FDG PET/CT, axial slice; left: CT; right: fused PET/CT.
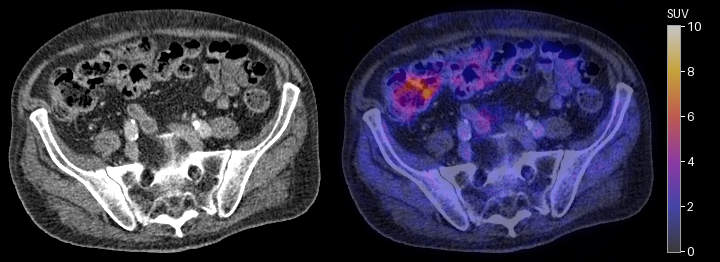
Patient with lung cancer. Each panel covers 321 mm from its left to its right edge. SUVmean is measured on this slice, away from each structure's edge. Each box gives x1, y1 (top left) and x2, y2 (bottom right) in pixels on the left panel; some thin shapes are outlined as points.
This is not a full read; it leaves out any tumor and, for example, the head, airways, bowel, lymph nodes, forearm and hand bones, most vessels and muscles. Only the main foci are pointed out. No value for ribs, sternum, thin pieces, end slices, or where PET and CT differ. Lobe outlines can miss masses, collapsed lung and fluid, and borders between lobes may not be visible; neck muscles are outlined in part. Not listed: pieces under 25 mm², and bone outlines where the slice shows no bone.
Pelvis.
[{"structure": "left iliac artery", "location": "x1=194 y1=120 x2=211 y2=138"}, {"structure": "right iliac artery", "location": "x1=124 y1=120 x2=137 y2=141"}, {"structure": "left iliac vein", "location": "x1=170 y1=125 x2=203 y2=148"}, {"structure": "right iliac vein", "location": "x1=124 y1=142 x2=136 y2=156"}, {"structure": "left paraspinal muscles", "location": "x1=189 y1=219 x2=213 y2=235", "uptake": "mean SUV 1.1"}, {"structure": "right paraspinal muscles", "location": "x1=144 y1=223 x2=171 y2=239", "uptake": "mean SUV 0.9"}, {"structure": "left gluteus maximus", "location": "outline 284,174 290,176 290,187 282,201 231,222 247,200", "uptake": "mean SUV 0.9"}, {"structure": "right gluteus maximus", "location": "outline 49,199 60,200 87,216 119,226 134,238 103,238 80,232 61,221 47,207", "uptake": "mean SUV 0.9"}, {"structure": "left gluteus medius", "location": "outline 298,113 305,119 305,135 297,152 279,172 249,189 247,183 258,163 284,141", "uptake": "mean SUV 1.7"}, {"structure": "right gluteus medius", "location": "outline 29,145 46,170 91,194 97,202 96,209 86,209 33,184 23,167 24,148", "uptake": "mean SUV 1.6"}, {"structure": "right gluteus minimus", "location": "outline 32,131 36,131 49,158 59,166 65,175 44,164 38,155"}, {"structure": "left iliacus muscle", "location": "outline 277,109 276,122 270,135 253,147 243,148 238,145 241,140 253,136", "uptake": "mean SUV 1.5"}, {"structure": "left psoas muscle", "location": "x1=211 y1=117 x2=237 y2=136", "uptake": "mean SUV 1.0"}, {"structure": "right iliopsoas muscle", "location": "x1=57 y1=131 x2=119 y2=169", "uptake": "mean SUV 1.4"}, {"structure": "left iliac bone", "location": "outline 284,82 299,88 290,118 282,133 254,163 233,212 221,215 218,193 231,158 229,153 235,149 246,151 254,148 271,135 280,113", "uptake": "mean SUV 1.7"}, {"structure": "right iliac bone", "location": "outline 40,108 45,109 49,132 70,162 87,171 108,170 109,178 119,185 133,216 133,229 118,224 83,182 61,169 52,159 40,131 30,119 30,114", "uptake": "mean SUV 1.8"}, {"structure": "sacrum", "location": "x1=109 y1=151 x2=228 y2=236", "uptake": "mean SUV 1.3"}]
There is increased uptake outside the named organs at x1=63 y1=77 x2=105 y2=100 (SUV up to 7.3 here).